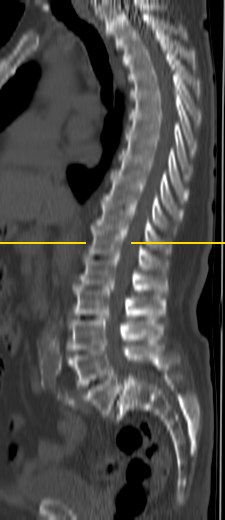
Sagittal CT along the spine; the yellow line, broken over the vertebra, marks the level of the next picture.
The line crosses the T12 vertebral body.
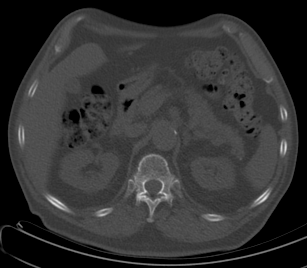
Transverse CT slice, bone window.
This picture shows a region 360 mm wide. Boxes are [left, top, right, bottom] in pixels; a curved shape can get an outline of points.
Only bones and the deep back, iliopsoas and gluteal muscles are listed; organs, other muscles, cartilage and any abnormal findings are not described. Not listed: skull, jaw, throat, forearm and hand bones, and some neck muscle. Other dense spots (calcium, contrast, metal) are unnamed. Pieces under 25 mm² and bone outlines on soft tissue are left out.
Labeled structures:
Part of T11: outline 141,196 146,196 151,200 161,197 166,198 155,206 152,212 152,221 150,222 147,220 150,213 149,207 146,202 139,201
T12: [134, 154, 173, 205]
Left rib 8: [280, 106, 286, 120]
Left rib 9: [280, 139, 286, 155]
Left rib 10: [252, 188, 271, 206]
Left rib 11: [202, 214, 224, 220]
Left rib 12: [174, 179, 178, 188]
Right rib 8: [28, 80, 37, 96]
Right rib 9: [18, 124, 23, 145]
Right rib 10: [45, 194, 70, 212]
Right rib 11: [95, 208, 112, 216]
Right rib 12: [128, 179, 135, 192]
Left paraspinal muscles: [156, 206, 219, 239]
Right paraspinal muscles: [91, 204, 145, 234]